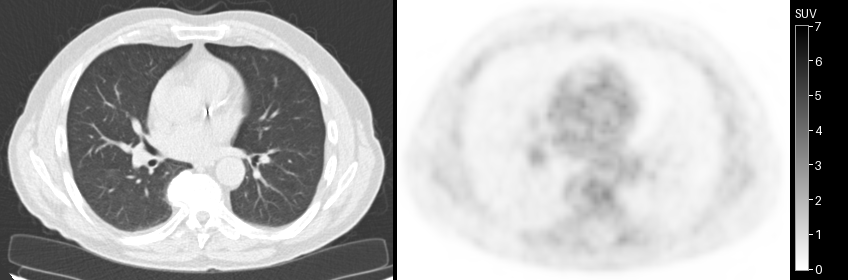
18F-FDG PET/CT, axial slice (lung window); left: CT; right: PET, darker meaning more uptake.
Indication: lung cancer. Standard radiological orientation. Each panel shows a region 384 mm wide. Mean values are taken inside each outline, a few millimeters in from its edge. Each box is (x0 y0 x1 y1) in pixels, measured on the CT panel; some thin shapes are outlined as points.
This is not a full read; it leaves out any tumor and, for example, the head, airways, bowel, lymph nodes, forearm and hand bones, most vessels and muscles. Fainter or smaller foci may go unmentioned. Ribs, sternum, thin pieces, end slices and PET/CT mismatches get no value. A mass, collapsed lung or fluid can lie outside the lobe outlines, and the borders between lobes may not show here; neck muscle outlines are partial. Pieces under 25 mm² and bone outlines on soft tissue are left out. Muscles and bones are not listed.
The slice passes through the chest.
| Structure | Location | Uptake |
|---|---|---|
| left lower lobe | (229 136 324 227) | SUVmean 0.4 |
| right lower lobe | (74 159 191 232) | SUVmean 0.5 |
| right middle lobe | (66 74 151 176) | SUVmean 0.4 |
| left upper lobe | (205 44 325 147) | SUVmean 0.3 |
| right upper lobe | (83 44 191 92) | SUVmean 0.3 |
| left atrium | (166 122 225 159) | SUVmean 1.8 |
| right atrium | (152 79 167 103) | - |
| aorta | (159 88 196 119) and (215 157 244 186) | SUVmean 1.9 |
| junction of the right ventricular outflow tract and the main pulmonary artery | (194 62 227 99) | SUVmean 1.6 |